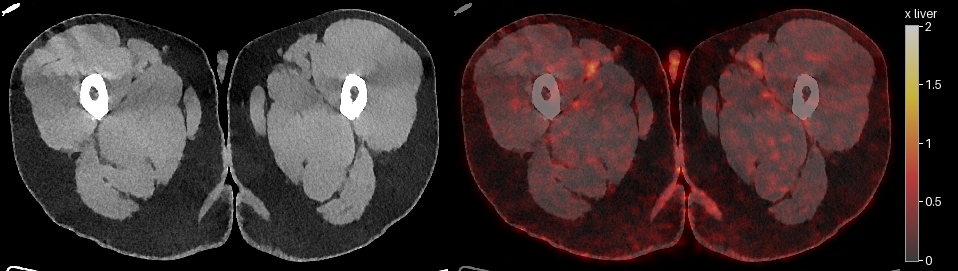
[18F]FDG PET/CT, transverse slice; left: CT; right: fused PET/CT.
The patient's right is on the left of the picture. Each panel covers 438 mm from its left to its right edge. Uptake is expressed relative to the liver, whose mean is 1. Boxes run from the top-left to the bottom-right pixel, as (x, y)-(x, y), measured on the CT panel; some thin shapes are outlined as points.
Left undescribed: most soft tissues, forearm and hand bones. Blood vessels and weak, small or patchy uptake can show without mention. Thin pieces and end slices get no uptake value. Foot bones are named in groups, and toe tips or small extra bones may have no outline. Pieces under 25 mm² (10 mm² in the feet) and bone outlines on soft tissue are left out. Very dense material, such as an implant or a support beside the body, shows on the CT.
Thighs.
Outlined structures:
- Left gluteus maximus: (346, 181)-(368, 210)
- Right gluteus maximus: (87, 181)-(124, 212); mean uptake 0.2 times the liver's
- Left femur: (340, 72)-(367, 119); mean uptake 0.1 times the liver's
- Right femur: (79, 72)-(107, 117); mean uptake 0.1 times the liver's